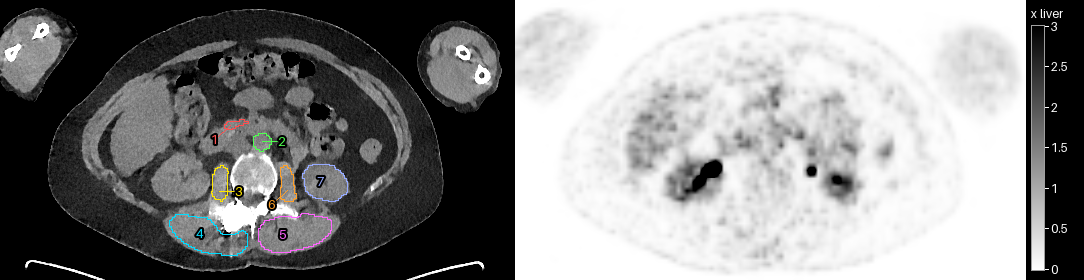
PET/CT with FDG, axial view; CT on the left, PET in inverted gray scale on the right.
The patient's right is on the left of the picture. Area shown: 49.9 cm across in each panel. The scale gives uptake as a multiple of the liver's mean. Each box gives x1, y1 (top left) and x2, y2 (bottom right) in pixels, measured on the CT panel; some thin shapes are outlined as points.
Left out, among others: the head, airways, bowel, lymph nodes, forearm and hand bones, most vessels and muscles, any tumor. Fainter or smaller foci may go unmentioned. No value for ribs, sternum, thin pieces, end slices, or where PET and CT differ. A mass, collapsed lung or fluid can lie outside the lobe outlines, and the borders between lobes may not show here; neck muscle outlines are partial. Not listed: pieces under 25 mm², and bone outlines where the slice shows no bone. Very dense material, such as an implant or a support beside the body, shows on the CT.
The slice passes through the abdomen.
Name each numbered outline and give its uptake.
1: pancreas
2: aorta, mean uptake 1.1 times the liver's
3: right psoas, mean uptake 0.1 times the liver's
4: right deep back muscles, mean uptake 0.2 times the liver's
5: left deep back muscles, mean uptake 0.2 times the liver's
6: left psoas, mean uptake 0.2 times the liver's
7: left kidney, mean uptake 1.6 times the liver's
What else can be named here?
Right kidney: x1=152 y1=153 x2=209 y2=201; mean uptake 2.0 times the liver's
Liver: x1=110 y1=76 x2=171 y2=174; here 0.9 times the whole liver's mean
Inferior vena cava: x1=229 y1=138 x2=248 y2=152; mean uptake 1.1 times the liver's
Vertebra: x1=231 y1=153 x2=277 y2=195 and outline 266,199 293,208 297,215 274,213 270,209 263,215 258,213 252,238 251,224 238,226 233,210 209,213 215,207 230,208 231,204 236,207 237,200 244,207 256,208; mean uptake 0.6 times the liver's
Left rib: x1=371 y1=177 x2=380 y2=190
Increased uptake in or close to the left kidney lies at x1=291 y1=165 x2=301 y2=175 and x1=316 y1=174 x2=336 y2=190; brightest of these: peak above 3 times the liver's mean, the top of the scale. On PET there is increased uptake at x1=168 y1=160 x2=206 y2=195 and x1=171 y1=166 x2=176 y2=174, in or next to the right kidney (highest among them: peak above 3 times the liver's mean, the top of the scale).